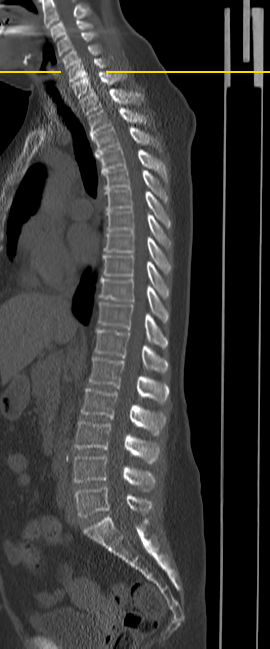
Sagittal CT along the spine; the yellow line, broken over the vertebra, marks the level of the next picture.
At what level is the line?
The line crosses the C6 vertebral body.
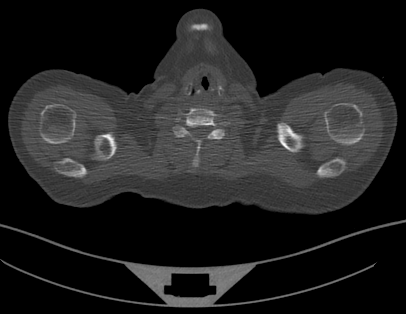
Axial CT, bone window.
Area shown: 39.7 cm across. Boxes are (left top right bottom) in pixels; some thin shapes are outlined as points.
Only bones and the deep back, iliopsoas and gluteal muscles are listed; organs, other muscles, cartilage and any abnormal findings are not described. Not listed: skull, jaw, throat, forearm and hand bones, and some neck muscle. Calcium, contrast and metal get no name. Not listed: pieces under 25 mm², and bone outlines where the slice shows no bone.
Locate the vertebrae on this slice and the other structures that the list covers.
Structures:
C6 vertebra: (182 109 216 126) and (208 135 224 139) and (220 121 230 125)
Part of C7: (172 126 188 135) and (192 140 201 165) and (209 129 224 134)
Left clavicle: (277 123 306 152)
Right clavicle: (90 133 117 159)
Left humerus: (324 103 365 145)
Right humerus: (39 103 76 145)
Left scapula: (317 157 345 177)
Right scapula: (58 156 86 177)
Left deep back muscles (part): (203 143 225 168)
Right deep back muscles (part): (165 141 190 166)